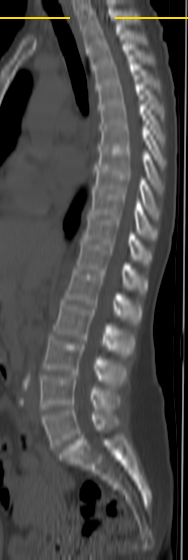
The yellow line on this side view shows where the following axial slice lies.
The slice is at T1.
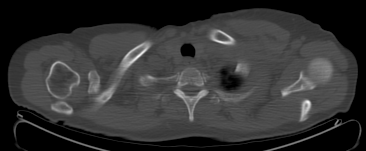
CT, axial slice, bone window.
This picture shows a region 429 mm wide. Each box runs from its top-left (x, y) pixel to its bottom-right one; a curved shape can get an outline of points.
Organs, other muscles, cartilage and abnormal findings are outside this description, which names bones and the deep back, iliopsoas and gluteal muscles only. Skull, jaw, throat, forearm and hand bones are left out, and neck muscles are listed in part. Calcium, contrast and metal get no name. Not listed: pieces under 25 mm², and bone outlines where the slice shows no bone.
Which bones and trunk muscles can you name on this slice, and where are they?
On this slice:
T1 vertebra: outline (187, 68) (196, 69) (203, 84) (198, 86) (187, 83) (178, 89) (187, 96) (207, 91) (194, 105) (191, 121) (185, 102) (173, 91) (181, 73)
Part of T2: (211, 95) to (218, 103) and (162, 95) to (167, 100)
Left 1st rib: (235, 63) to (247, 75) and (202, 73) to (208, 80)
Left 2nd rib: (217, 92) to (247, 101)
Right 1st rib: (139, 73) to (179, 85)
Left clavicle: (210, 29) to (236, 45)
Right clavicle: outline (144, 42) (149, 42) (149, 47) (118, 78) (117, 72) (124, 57) (133, 48) and outline (116, 81) (116, 86) (110, 97) (96, 108) (93, 108) (90, 96) (104, 91)
Left humerus: (305, 57) to (333, 85)
Right humerus: (46, 60) to (79, 99)
Left scapula: (282, 70) to (315, 96) and (300, 98) to (312, 120)
Right scapula: (86, 73) to (100, 95) and (52, 100) to (72, 113)
Left deep back muscles: (196, 100) to (218, 119)
Right deep back muscles: (163, 97) to (185, 117)